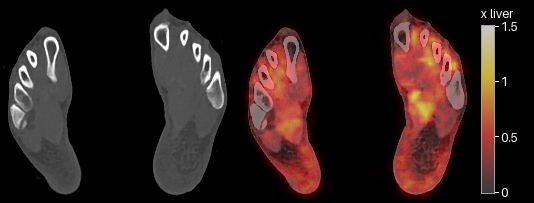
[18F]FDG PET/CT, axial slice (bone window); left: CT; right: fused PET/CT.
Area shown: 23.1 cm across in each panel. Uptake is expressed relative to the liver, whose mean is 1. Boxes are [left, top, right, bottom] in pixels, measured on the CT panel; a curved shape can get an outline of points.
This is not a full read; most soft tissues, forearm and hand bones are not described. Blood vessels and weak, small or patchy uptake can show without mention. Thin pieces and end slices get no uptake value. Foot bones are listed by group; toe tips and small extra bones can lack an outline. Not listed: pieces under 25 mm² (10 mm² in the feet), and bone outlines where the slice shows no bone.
The slice passes through the ankles or feet.
Anatomy and uptake:
- Left metatarsal bones: [192, 41, 223, 108] and [152, 20, 169, 51] and [180, 27, 188, 45]; mean uptake 0.2 times the liver's outside the focus
- Right metatarsal bones: [11, 49, 37, 129] and [43, 33, 59, 81]; mean uptake 0.2 times the liver's
There is a focus of increased uptake at the edge of the left metatarsal bones (peak uptake 1.1 times the liver's mean), at [210, 62, 216, 69]. There is a focus of increased uptake in the left ankle or foot, next to the left metatarsal bones (peak uptake 1.0 times the liver's mean), at [180, 47, 193, 65]. A blood vessel, other physiologic uptake, inflammation or a lesion can look like this.